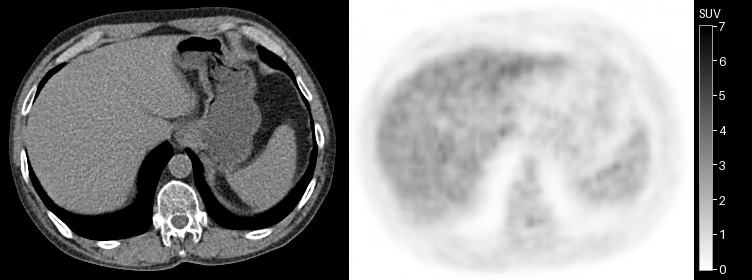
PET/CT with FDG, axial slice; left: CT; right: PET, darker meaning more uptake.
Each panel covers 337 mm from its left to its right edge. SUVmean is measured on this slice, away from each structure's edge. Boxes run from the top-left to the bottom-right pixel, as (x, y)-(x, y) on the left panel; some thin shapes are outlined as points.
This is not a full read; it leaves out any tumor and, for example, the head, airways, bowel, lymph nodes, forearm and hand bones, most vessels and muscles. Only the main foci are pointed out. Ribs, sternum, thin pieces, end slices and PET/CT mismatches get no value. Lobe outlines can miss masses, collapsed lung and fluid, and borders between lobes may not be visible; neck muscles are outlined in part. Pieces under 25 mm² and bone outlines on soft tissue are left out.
Level of the lung bases and upper abdomen.
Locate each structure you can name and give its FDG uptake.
Structures:
Liver: (27, 35)-(196, 213); SUVmean 2.2
Left lower lobe: outline (315, 143) (313, 174) (302, 196) (282, 219) (265, 227) (229, 228) (210, 216) (195, 183) (194, 163) (189, 152) (199, 163) (203, 182) (214, 202) (232, 220) (242, 223) (270, 214) (294, 193) (309, 170) and (281, 66)-(293, 76)
Right lower lobe: outline (166, 144) (173, 151) (154, 187) (151, 220) (145, 231) (131, 236) (114, 239) (81, 236) (44, 203) (29, 174) (29, 169) (45, 196) (61, 211) (77, 217) (116, 218) (137, 205) (147, 166) and (38, 67)-(57, 90); SUVmean 0.3, well below the liver
Left upper lobe: (260, 47)-(285, 68)
Spleen: (227, 123)-(296, 210); SUVmean 1.7, below the liver
Stomach: (172, 35)-(260, 170); SUVmean 1.1, below the liver
Aorta: (167, 154)-(191, 177); SUVmean 1.4, below the liver
Inferior vena cava: (144, 134)-(154, 145)
Left deep back muscles: (189, 232)-(248, 256); SUVmean 0.8
Right deep back muscles: (117, 237)-(177, 260); SUVmean 0.8
Vertebra: (158, 181)-(202, 245); SUVmean 1.4
Right ribs: (23, 86)-(36, 113) and (21, 149)-(28, 179) and (47, 211)-(71, 236) and (153, 217)-(159, 227) and (97, 241)-(119, 248)
Left ribs: (297, 77)-(311, 99) and (315, 123)-(323, 145) and (300, 178)-(314, 206) and (201, 213)-(206, 224) and (247, 229)-(271, 237)